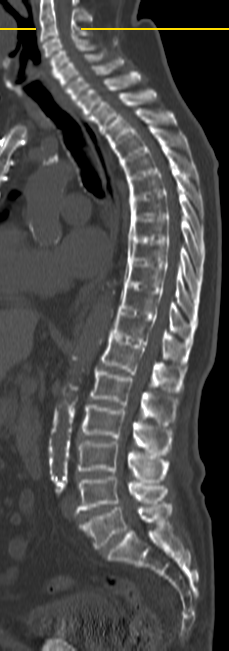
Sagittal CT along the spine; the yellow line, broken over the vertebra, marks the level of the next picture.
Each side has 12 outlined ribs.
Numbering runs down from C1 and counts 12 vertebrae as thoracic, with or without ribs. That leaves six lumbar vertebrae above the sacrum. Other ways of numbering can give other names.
The slice is at C3.
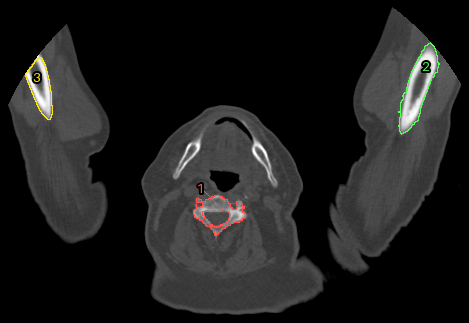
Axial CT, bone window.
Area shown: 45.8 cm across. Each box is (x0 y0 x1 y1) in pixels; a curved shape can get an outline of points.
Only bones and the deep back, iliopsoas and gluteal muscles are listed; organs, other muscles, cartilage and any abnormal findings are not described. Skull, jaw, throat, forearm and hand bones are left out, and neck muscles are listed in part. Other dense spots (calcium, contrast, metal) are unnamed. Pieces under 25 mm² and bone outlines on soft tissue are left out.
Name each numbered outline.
1: C3 vertebra
2: left humerus
3: right humerus